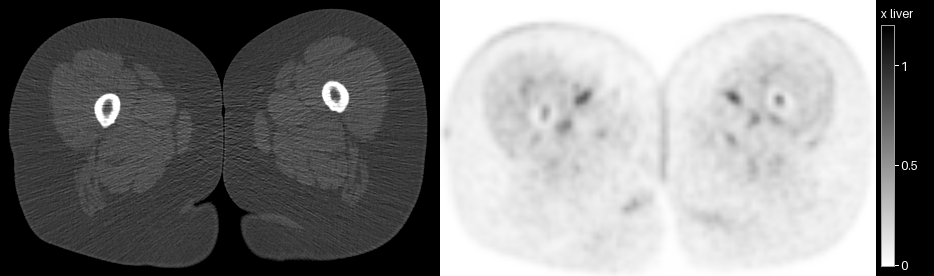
PET/CT with FDG, transverse slice (bone window); left: CT; right: PET, darker meaning more uptake.
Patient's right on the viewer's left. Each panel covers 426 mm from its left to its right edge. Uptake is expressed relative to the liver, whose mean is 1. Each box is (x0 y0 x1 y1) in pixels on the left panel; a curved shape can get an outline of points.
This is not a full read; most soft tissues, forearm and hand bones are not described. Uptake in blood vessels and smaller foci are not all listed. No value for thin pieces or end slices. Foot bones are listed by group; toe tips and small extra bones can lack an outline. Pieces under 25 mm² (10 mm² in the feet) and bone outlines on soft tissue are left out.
Thigh level.
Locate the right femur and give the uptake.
At (93 92 121 127); about 0.2 x liver.
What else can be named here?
Left femur: (321 80 349 112); about 0.2 x liver